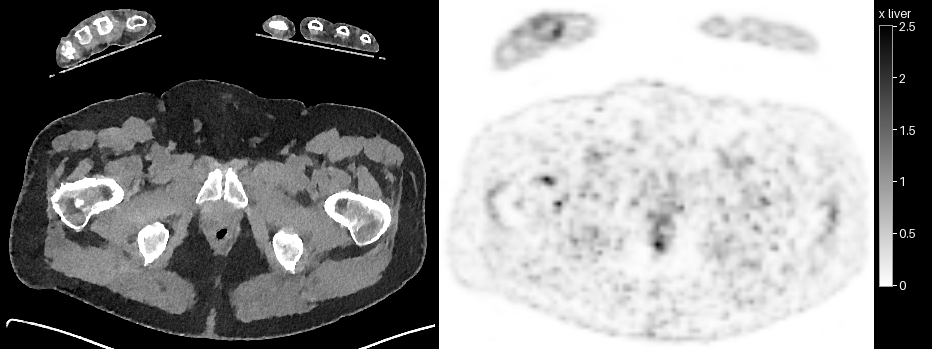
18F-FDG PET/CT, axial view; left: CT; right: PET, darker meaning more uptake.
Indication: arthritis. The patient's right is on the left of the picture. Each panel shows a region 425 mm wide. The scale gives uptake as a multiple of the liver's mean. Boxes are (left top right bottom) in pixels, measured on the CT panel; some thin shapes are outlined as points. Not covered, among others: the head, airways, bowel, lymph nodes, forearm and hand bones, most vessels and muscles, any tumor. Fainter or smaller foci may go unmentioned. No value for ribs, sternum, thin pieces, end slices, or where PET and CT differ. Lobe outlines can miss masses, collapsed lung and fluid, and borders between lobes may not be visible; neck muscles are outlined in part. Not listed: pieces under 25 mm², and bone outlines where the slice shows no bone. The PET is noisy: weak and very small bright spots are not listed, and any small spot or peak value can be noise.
The slice passes through the pelvis.
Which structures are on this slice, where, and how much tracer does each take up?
The left gluteus maximus is at (235 245 389 320), mean uptake 0.2 times the liver's. Right gluteus maximus (48 232 192 311): mean uptake 0.2 times the liver's. The left iliopsoas is at (315 167 348 188), mean uptake 0.3 times the liver's. The right iliopsoas is at (108 156 141 180), mean uptake 0.3 times the liver's. Left ischium, (273 232 302 271), mean uptake 0.5 times the liver's. Left pubic bone (223 168 247 208): mean uptake 0.6 times the liver's. The right ischium is at (137 224 167 265), mean uptake 0.6 times the liver's. Right pubic body (196 169 221 203): mean uptake 0.5 times the liver's. Left femur (325 191 391 245): mean uptake 0.2 times the liver's. Right femur, (51 177 123 228), mean uptake 0.2 times the liver's.